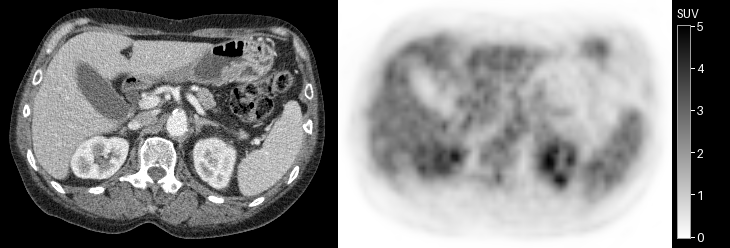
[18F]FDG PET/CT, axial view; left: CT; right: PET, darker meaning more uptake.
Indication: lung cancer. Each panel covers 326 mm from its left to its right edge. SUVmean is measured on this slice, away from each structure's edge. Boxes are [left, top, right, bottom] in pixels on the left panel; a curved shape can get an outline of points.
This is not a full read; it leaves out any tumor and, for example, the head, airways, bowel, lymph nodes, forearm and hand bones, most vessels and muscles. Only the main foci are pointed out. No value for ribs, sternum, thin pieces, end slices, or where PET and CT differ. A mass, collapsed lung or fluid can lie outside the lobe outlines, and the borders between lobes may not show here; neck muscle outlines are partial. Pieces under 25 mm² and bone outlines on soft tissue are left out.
Abdomen.
Structures:
- Left adrenal: [194, 116, 216, 130]
- Gallbladder: [77, 64, 119, 114]; mean SUV 1.1
- Left kidney: [192, 136, 236, 187]; mean SUV 3.5
- Right kidney: [71, 136, 128, 178]; mean SUV 3.2
- Liver: outline 90,31 117,33 132,40 207,42 212,46 187,66 152,78 122,73 108,79 87,64 79,64 76,79 80,91 118,126 82,141 71,155 66,177 58,179 40,165 34,154 31,135 33,102 57,51 69,39; mean SUV 2.5
- Pancreas: [197, 87, 216, 109] and [237, 130, 247, 138]; mean SUV 1.9
- Spleen: [238, 101, 302, 195]; mean SUV 2.4
- Stomach with its contents: [165, 39, 274, 84]; mean SUV 1.2
- Aorta: [166, 113, 187, 135]; mean SUV 2.6
- IVC: [128, 111, 153, 129]; mean SUV 2.3
- Portal or splenic vein: [138, 95, 159, 107] and [186, 93, 204, 114]
- Left paraspinal muscles: [160, 190, 237, 223]; mean SUV 0.8
- Right paraspinal muscles: [78, 185, 148, 217]; mean SUV 0.7
- Right psoas muscle: [128, 150, 134, 167]
- Vertebra: [120, 138, 181, 192]; mean SUV 2.4
- Right ribs: [32, 70, 42, 83] and [23, 105, 28, 115] and [28, 150, 36, 169] and [51, 181, 63, 192] and [89, 187, 102, 192]
- Left ribs: [305, 84, 313, 98] and [303, 119, 311, 132] and [289, 165, 297, 181] and [209, 196, 222, 201] and [251, 198, 264, 206]
On PET there is increased uptake at [206, 149, 219, 169] and [217, 176, 226, 182], in or next to the left kidney (highest among them: peak above the display maximum of SUV 5). On PET there is increased uptake at [113, 153, 120, 160], in or next to the right kidney (SUV up to 4.5 here).